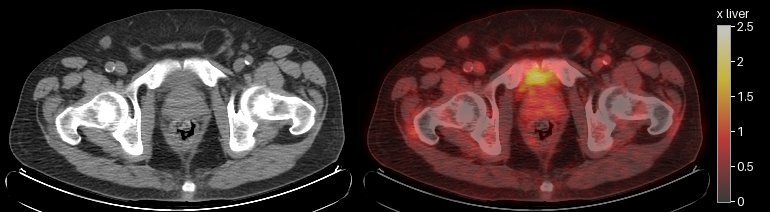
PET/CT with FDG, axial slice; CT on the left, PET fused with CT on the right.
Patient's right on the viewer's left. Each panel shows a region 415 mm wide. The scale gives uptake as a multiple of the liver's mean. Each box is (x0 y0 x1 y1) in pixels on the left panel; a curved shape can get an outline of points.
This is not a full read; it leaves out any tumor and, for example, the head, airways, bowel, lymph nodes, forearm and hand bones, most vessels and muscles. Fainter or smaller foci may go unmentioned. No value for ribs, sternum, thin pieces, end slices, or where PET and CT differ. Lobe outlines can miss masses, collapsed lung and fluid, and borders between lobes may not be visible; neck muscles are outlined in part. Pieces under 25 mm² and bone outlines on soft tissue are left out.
Pelvis.
Structures:
Urinary bladder: (163 72 198 89); peak uptake 2.0 times the liver's mean
Left femoral artery: (245 56 252 64)
Right femoral artery: (105 62 114 71)
Left femoral vein: (233 58 244 71)
Right femoral vein: (114 62 126 74)
Left gluteus maximus: (210 140 310 188); mean uptake 0.3 times the liver's
Right gluteus maximus: outline 57,143 115,164 149,168 164,176 169,185 164,189 134,186 87,174 76,168 56,149; mean uptake 0.4 times the liver's
Left iliopsoas: (253 62 286 91); mean uptake 0.5 times the liver's
Right iliopsoas: (84 71 108 90); mean uptake 0.6 times the liver's
Left acetabulum and ischium: (227 98 257 151); mean uptake 0.4 times the liver's
Left pubic bone: (184 59 223 85)
Right acetabulum, superior pubic ramus and ischium: outline 164,61 175,62 175,68 156,87 150,88 141,84 137,88 142,151 137,155 130,154 124,151 112,135 135,113 126,89 156,64; mean uptake 0.5 times the liver's
Coccyx or lowest sacrum: (183 181 194 190)
Left femur: (240 86 314 134); mean uptake 0.2 times the liver's
Right femur: (56 91 128 143); mean uptake 0.3 times the liver's